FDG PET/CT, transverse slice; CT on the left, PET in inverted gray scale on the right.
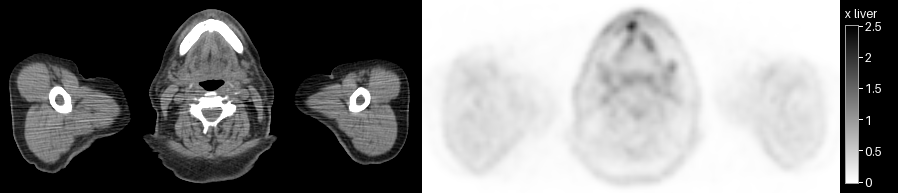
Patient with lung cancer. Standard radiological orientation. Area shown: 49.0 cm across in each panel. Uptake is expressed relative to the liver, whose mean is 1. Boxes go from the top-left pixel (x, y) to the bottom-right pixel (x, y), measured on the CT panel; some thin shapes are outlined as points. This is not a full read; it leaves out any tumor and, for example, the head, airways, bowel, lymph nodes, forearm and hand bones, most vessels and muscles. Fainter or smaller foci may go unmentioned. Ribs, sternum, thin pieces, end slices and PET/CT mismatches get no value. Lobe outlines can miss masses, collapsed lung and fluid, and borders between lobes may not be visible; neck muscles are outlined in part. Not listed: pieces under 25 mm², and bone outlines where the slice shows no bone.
Level of the middle cervical spine.
Structures:
Left humerus: (350, 87) to (370, 111); about 0.4 x liver
Right humerus: (49, 86) to (70, 112); about 0.4 x liver
Cervical vertebrae (parts of two levels): (205, 92) to (214, 99) and outline (226, 96) (221, 103) (225, 105) (231, 101) (235, 106) (234, 110) (214, 126) (208, 126) (204, 132) (202, 121) (190, 110) (191, 105) (199, 103) (195, 99) (210, 100)
Focal uptake at the level of the middle of the neck, over 4 cm in front of the spine, near the midline, at (205, 21) to (213, 31): up to 2.1 x liver.